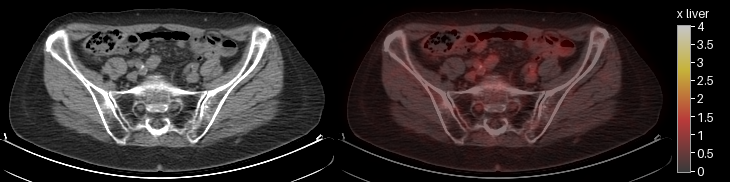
18F-FDG PET/CT, transverse slice; CT on the left, PET fused with CT on the right.
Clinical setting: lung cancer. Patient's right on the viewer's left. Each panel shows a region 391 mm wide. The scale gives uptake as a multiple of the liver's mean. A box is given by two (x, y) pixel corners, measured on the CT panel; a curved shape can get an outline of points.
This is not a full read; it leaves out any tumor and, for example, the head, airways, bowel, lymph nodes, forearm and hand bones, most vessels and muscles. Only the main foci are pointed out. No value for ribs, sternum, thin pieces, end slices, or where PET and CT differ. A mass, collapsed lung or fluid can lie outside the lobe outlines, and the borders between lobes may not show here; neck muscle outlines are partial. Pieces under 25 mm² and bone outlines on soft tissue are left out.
Pelvis.
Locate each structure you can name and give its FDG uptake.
Right iliac artery: (134, 61)-(143, 68). Left iliac vein at (187, 72)-(198, 82). Right iliac vein: (127, 71)-(137, 80). Left paraspinal muscles at (162, 135)-(184, 147). The right paraspinal muscles are at (130, 130)-(153, 145), about 0.3 x liver. The left gluteus maximus is at outline (265, 103) (273, 103) (275, 106) (274, 114) (266, 121) (213, 143) (203, 142) (217, 127) (243, 117), about 0.3 x liver. Right gluteus maximus outline (53, 106) (59, 106) (96, 126) (103, 131) (106, 139) (98, 140) (62, 123) (52, 113): about 0.2 x liver. Left gluteus medius, outline (272, 50) (277, 52) (281, 63) (280, 80) (275, 91) (217, 121) (219, 112) (229, 98) (263, 70), about 0.3 x liver. Right gluteus medius, (43, 56)-(98, 121), about 0.3 x liver. The left gluteus minimus is at (240, 62)-(261, 84). Left iliopsoas muscle (200, 55)-(246, 87): about 0.2 x liver. Right iliacus muscle: outline (74, 59) (88, 70) (110, 81) (111, 86) (102, 88) (88, 80) (79, 71). Right psoas muscle, (103, 58)-(126, 79), about 0.3 x liver. Left iliac bone, outline (256, 28) (265, 29) (270, 35) (258, 62) (227, 94) (204, 134) (191, 142) (188, 135) (199, 118) (205, 93) (227, 84) (242, 70) (251, 51), about 0.3 x liver. Right iliac bone outline (61, 30) (66, 34) (69, 55) (76, 68) (88, 81) (108, 93) (114, 112) (125, 128) (124, 143) (117, 142) (106, 130) (88, 89) (47, 50) (48, 38): about 0.3 x liver. Sacrum, (109, 77)-(204, 135), about 0.3 x liver.